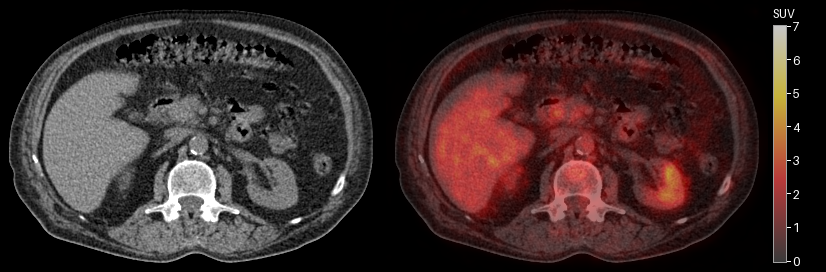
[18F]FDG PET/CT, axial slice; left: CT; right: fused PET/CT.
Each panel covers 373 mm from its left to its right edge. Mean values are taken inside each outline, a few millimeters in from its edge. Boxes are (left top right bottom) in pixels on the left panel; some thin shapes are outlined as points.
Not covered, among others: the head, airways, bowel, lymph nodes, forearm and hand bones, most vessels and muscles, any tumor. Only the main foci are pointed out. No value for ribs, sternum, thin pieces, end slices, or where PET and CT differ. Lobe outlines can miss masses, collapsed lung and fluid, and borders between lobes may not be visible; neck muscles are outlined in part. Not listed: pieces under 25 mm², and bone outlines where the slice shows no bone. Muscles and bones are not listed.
Abdomen.
Left kidney, (247 157 297 209), mean SUV 2.8. Right kidney: (118 171 131 190). The liver is at (43 71 148 212), mean SUV 2.2. The pancreas is at (169 96 199 124), mean SUV 1.7. Aorta (189 134 208 153): mean SUV 2.0. The IVC is at (164 126 186 139).
On PET there is increased uptake at (281 169 284 178), in or next to the left kidney (SUV up to 4.4 here).